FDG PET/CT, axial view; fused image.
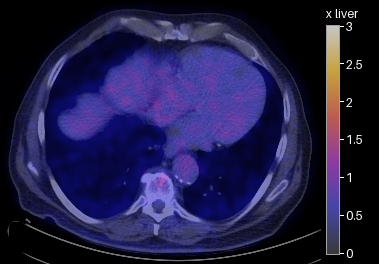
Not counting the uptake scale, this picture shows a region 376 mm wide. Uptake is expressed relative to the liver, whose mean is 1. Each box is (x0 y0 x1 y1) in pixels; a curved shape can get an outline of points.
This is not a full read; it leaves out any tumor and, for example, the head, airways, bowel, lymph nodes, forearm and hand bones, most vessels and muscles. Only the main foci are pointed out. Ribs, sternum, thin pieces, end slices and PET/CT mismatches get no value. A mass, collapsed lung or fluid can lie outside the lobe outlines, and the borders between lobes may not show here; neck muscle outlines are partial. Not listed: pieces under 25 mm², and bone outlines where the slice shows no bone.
Level of the lung bases and upper abdomen.
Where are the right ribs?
At (47 57 63 86) and (38 113 44 143) and outline 51,179 78,211 98,222 87,222 69,210 57,195 and (128 195 145 212).
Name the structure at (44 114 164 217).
Right lower lobe, mean uptake 0.4 times the liver's.
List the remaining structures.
Liver: (107 60 147 109) and (58 96 104 137)
Left atrium: (171 114 211 145); mean uptake 0.7 times the liver's
Sternum: (164 26 187 39)
Myocardium: outline 244,68 260,74 265,83 263,111 257,122 241,137 232,142 218,144 212,138 235,131 255,111 260,95 257,80 250,75 235,77 214,97 196,109 192,106 192,100 223,74; mean uptake 0.7 times the liver's
Right ventricle: (172 48 246 99); mean uptake 0.7 times the liver's
Inferior vena cava: (147 110 173 126)
Right atrium: (153 76 187 119); mean uptake 0.8 times the liver's
Left scapula: (267 180 286 200)
Aorta: (172 155 198 183); mean uptake 0.8 times the liver's
Right middle lobe: outline 120,33 139,37 139,43 107,65 96,87 75,92 68,107 46,114 52,87 61,69 102,38; mean uptake 0.3 times the liver's
Left ventricle: (196 76 259 137); mean uptake 0.7 times the liver's
Left upper lobe: (251 65 283 133); mean uptake 0.2 times the liver's
Left deep back muscles: (161 219 201 238); mean uptake 0.4 times the liver's
Left lower lobe: (184 132 279 218); mean uptake 0.4 times the liver's
Left ribs: (255 59 264 66) and (284 96 289 121) and (276 137 285 161) and outline 268,176 270,176 270,180 258,200 247,212 231,223 249,207 and (173 199 197 220)
Vertebrae (parts of three levels): (144 173 173 211) and (143 210 171 220) and (154 224 158 233); mean uptake 0.8 times the liver's
Right deep back muscles: (112 216 151 236); mean uptake 0.4 times the liver's
Right scapula: (29 164 36 173)